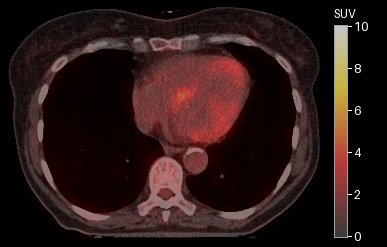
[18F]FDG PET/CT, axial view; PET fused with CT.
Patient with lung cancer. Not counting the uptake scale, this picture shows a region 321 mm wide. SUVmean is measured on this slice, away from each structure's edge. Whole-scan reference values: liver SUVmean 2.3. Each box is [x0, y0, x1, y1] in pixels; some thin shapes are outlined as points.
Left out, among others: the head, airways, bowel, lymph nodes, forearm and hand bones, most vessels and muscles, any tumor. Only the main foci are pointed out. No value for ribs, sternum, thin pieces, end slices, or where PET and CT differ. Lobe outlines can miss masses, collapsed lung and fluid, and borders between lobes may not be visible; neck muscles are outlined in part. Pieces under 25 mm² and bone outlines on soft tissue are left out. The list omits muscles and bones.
The slice passes through the chest.
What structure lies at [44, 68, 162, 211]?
Right lower lobe, SUVmean 0.4, well below the liver.
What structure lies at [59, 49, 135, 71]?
Right middle lobe, SUVmean 0.2, well below the liver.
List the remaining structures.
Right ventricle: [150, 54, 217, 104]; SUVmean 1.7, below the liver
Myocardium: outline 218,57 237,58 245,65 249,75 248,99 226,133 214,139 203,139 199,132 222,125 235,107 241,93 238,69 231,64 219,64 203,84 178,105 177,111 173,108 173,101 201,69; SUVmean 2.6, similar to the liver
Left upper lobe: [227, 43, 285, 80]; SUVmean 0.2, well below the liver
Right atrium: [129, 80, 172, 130]; SUVmean 1.6, below the liver
Aorta: [183, 148, 208, 174]; SUVmean 1.8, below the liver
Left ventricle: [178, 65, 240, 133]; SUVmean 2.2, similar to the liver
Left lower lobe: [187, 74, 294, 210]; SUVmean 0.4, well below the liver
Left atrium: [169, 114, 197, 136]; SUVmean 2.0, similar to the liver